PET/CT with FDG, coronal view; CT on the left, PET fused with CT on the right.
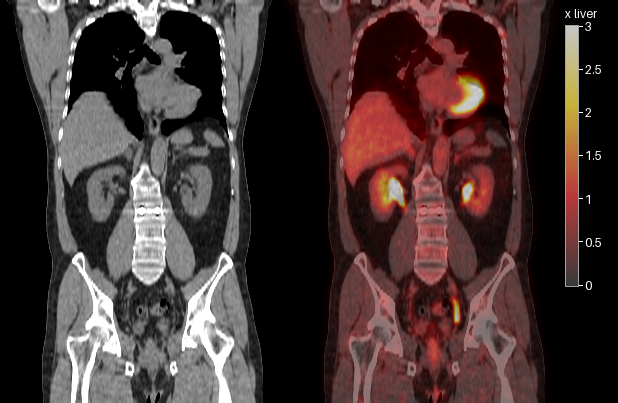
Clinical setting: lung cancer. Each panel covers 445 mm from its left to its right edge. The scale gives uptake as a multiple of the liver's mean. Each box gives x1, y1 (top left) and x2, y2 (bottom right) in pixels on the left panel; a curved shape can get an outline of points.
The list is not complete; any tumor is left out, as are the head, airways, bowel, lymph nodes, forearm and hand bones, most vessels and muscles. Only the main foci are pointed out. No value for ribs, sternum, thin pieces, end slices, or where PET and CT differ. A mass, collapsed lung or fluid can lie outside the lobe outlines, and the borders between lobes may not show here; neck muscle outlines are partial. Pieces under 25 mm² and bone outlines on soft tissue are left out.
The plane lies in the middle of the trunk.
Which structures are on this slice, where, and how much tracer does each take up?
The left adrenal gland is at x1=172 y1=153 x2=177 y2=165. Right adrenal gland: x1=122 y1=147 x2=132 y2=161. Left kidney, x1=182 y1=166 x2=211 y2=215, mean uptake 1.0 times the liver's. Right kidney, x1=87 y1=166 x2=124 y2=221, mean uptake 1.1 times the liver's. Liver x1=61 y1=91 x2=134 y2=186: mean uptake on this slice 1.1 times the whole liver's mean. Left lower lobe x1=186 y1=84 x2=226 y2=127 and x1=161 y1=122 x2=184 y2=133: mean uptake 0.2 times the liver's. The right lower lobe is at x1=68 y1=69 x2=143 y2=136, mean uptake 0.4 times the liver's. Right middle lobe: x1=110 y1=69 x2=114 y2=71. Left upper lobe, x1=161 y1=12 x2=221 y2=86, mean uptake 0.2 times the liver's. Right upper lobe x1=72 y1=12 x2=144 y2=71: mean uptake 0.2 times the liver's. Pancreas at x1=189 y1=147 x2=208 y2=155. The spleen is at x1=205 y1=131 x2=223 y2=146. Stomach x1=171 y1=128 x2=193 y2=146: mean uptake 0.5 times the liver's. The myocardium is at x1=166 y1=84 x2=200 y2=118, peak above 3 times the liver's mean, the top of the scale. Left atrium x1=136 y1=75 x2=174 y2=108: mean uptake 0.8 times the liver's. The left ventricle is at x1=169 y1=87 x2=190 y2=111, mean uptake 1.4 times the liver's. The aorta is at x1=150 y1=137 x2=166 y2=174 and x1=155 y1=41 x2=171 y2=52, mean uptake 0.8 times the liver's. Left iliac vein at x1=166 y1=278 x2=174 y2=293. Inferior vena cava: x1=140 y1=100 x2=150 y2=111 and x1=132 y1=141 x2=135 y2=146. The portal and splenic vein is at x1=183 y1=147 x2=191 y2=152. Pulmonary artery: x1=164 y1=53 x2=176 y2=65. Left gluteus medius x1=224 y1=269 x2=243 y2=327: mean uptake 0.3 times the liver's. Right gluteus medius x1=56 y1=266 x2=79 y2=343: mean uptake 0.3 times the liver's. Left gluteus minimus x1=211 y1=281 x2=229 y2=330: mean uptake 0.3 times the liver's. Right gluteus minimus, x1=70 y1=281 x2=92 y2=336, mean uptake 0.4 times the liver's. Left iliopsoas outline 165,200 167,200 173,218 183,231 190,247 192,256 190,277 195,278 202,269 208,269 209,266 214,266 216,262 214,274 189,299 184,293 186,281 179,277 178,274 175,274 169,265: mean uptake 0.3 times the liver's. Right psoas x1=107 y1=200 x2=132 y2=277: mean uptake 0.4 times the liver's. The right iliopsoas is at x1=87 y1=266 x2=114 y2=296, mean uptake 0.3 times the liver's. The left ilium and acetabulum are at outline 222,253 229,256 232,265 231,268 223,272 213,287 209,308 214,321 199,321 191,331 192,340 195,341 196,346 186,346 185,349 182,349 190,300 194,294 201,290 204,284 211,280 218,268, mean uptake 0.4 times the liver's. Left inferior pubic (ischiopubic) ramus and ischium at x1=169 y1=359 x2=177 y2=374. Right ilium and acetabulum, outline 76,253 82,253 86,274 110,300 113,327 119,341 120,355 117,355 116,352 109,352 106,349 109,337 102,327 87,327 87,322 93,315 93,300 87,281 84,280 77,266 74,265 73,259, mean uptake 0.4 times the liver's. Right inferior pubic (ischiopubic) ramus and ischium: x1=125 y1=362 x2=133 y2=374. Sacrum x1=133 y1=266 x2=162 y2=283: mean uptake 0.7 times the liver's. The left clavicle is at x1=187 y1=0 x2=193 y2=2. Right clavicle: x1=90 y1=0 x2=97 y2=5. The left femur is at x1=190 y1=319 x2=232 y2=402, mean uptake 0.2 times the liver's. The right femur is at x1=67 y1=325 x2=108 y2=402, mean uptake 0.3 times the liver's. The right humerus is at x1=38 y1=0 x2=59 y2=11, mean uptake 0.2 times the liver's. The vertebrae (parts of 9 levels) are at x1=129 y1=0 x2=135 y2=2 and x1=122 y1=0 x2=157 y2=18 and x1=140 y1=19 x2=156 y2=30 and x1=147 y1=31 x2=152 y2=33 and x1=132 y1=166 x2=157 y2=183 and x1=133 y1=184 x2=161 y2=199 and x1=134 y1=203 x2=163 y2=221 and x1=136 y1=225 x2=165 y2=243 and x1=132 y1=244 x2=165 y2=265, mean uptake 0.6 times the liver's. Right ribs at x1=109 y1=3 x2=124 y2=11 and x1=133 y1=16 x2=136 y2=18 and x1=87 y1=19 x2=94 y2=24 and x1=76 y1=31 x2=80 y2=36 and x1=71 y1=44 x2=75 y2=49 and x1=68 y1=56 x2=72 y2=65 and x1=67 y1=72 x2=70 y2=80 and x1=65 y1=87 x2=69 y2=99 and x1=63 y1=106 x2=66 y2=118 and x1=59 y1=128 x2=61 y2=140 and x1=58 y1=156 x2=60 y2=168. The left ribs are at x1=161 y1=0 x2=187 y2=11 and x1=202 y1=16 x2=210 y2=24 and x1=216 y1=28 x2=220 y2=33 and x1=219 y1=41 x2=223 y2=46 and x1=221 y1=53 x2=224 y2=58 and x1=222 y1=69 x2=225 y2=77 and x1=222 y1=84 x2=225 y2=96 and x1=222 y1=106 x2=226 y2=115 and x1=228 y1=128 x2=232 y2=140 and x1=232 y1=159 x2=234 y2=168.
Increased uptake in or close to the left kidney lies at x1=180 y1=184 x2=190 y2=199; peak above 3 times the liver's mean, the top of the scale. Increased uptake in or close to the right kidney lies at x1=102 y1=178 x2=121 y2=205; peak above 3 times the liver's mean, the top of the scale.
There is also increased uptake at x1=172 y1=303 x2=177 y2=321 (peak above 3 times the liver's mean, the top of the scale), outside the named organs.